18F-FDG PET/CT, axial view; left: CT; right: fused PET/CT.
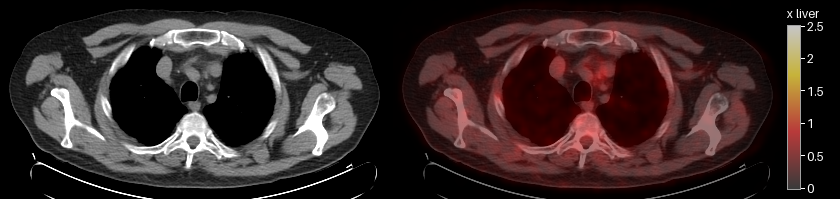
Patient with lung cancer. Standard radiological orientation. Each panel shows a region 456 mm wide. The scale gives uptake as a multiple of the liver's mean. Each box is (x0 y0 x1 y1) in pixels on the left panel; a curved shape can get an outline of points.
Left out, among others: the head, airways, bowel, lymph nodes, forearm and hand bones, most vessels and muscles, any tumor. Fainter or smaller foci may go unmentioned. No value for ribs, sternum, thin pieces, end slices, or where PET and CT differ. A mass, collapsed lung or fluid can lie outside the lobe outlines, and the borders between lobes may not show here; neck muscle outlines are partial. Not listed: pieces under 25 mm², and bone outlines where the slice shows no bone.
Thoracic level.
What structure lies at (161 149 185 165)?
Right deep back muscles, mean uptake 0.5 times the liver's.
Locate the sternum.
At (171 28 222 46).
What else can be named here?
Right upper lobe: (110 47 186 145); mean uptake 0.3 times the liver's
Left scapula: (298 93 334 154); mean uptake 0.3 times the liver's
Left upper lobe: (203 52 274 145); mean uptake 0.3 times the liver's
Left deep back muscles: (194 151 216 168); mean uptake 0.5 times the liver's
Right scapula: outline 54,88 65,88 68,91 74,116 102,138 83,126 75,125 68,132 71,146 62,144 65,135 64,107 52,95; mean uptake 0.5 times the liver's
Left ribs: outline 261,52 269,58 275,69 280,88 278,92 266,71 and (263 122 274 137) and (207 130 235 156)
Right ribs: outline 129,48 130,52 125,63 113,73 109,73 117,57 124,50 and (102 98 110 117) and outline 179,127 179,135 164,145 158,152 139,153 128,146 152,147 159,145 171,137
Vertebrae (parts of two levels): (181 113 206 130) and outline 184,131 203,133 206,141 220,151 220,157 207,149 194,151 201,140 195,134 185,139 190,149 178,147 167,154 164,153 and (186 150 193 167)